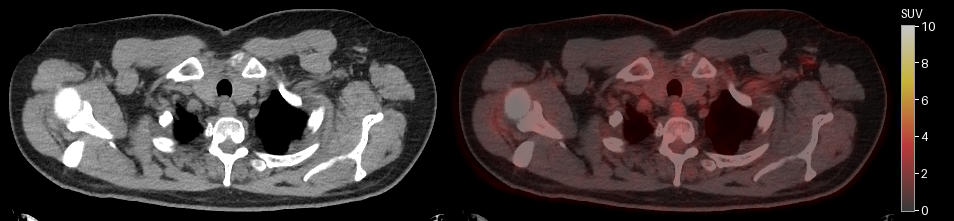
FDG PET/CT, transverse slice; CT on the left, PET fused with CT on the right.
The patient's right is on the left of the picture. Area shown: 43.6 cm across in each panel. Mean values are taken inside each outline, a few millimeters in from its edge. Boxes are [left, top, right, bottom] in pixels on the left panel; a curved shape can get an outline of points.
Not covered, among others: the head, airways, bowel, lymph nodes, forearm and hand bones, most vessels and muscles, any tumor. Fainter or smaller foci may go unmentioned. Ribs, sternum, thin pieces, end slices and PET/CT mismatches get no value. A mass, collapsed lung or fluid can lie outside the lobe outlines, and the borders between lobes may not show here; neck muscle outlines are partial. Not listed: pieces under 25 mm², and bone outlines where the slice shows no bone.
Level of the thoracic inlet.
Structures:
Left upper lobe: [257, 93, 304, 152]; SUVmean about 0.6
Right upper lobe: [175, 111, 197, 140]
Left thyroid lobe: [225, 74, 254, 104]; SUVmean about 1.5
Right thyroid lobe: [195, 75, 222, 104]; SUVmean about 1.4
Left deep back muscles: [233, 159, 263, 184]; SUVmean about 0.9
Right deep back muscles: [188, 155, 223, 181]; SUVmean about 0.7
Left clavicle: [242, 58, 267, 77]; SUVmean about 1.4
Right clavicle: [165, 58, 202, 80]; SUVmean about 1.3
Right humerus: [53, 87, 84, 122]; SUVmean about 0.4
Left scapula: outline 375,113 381,113 382,118 368,130 360,161 365,172 361,178 355,177 357,165 352,158 336,160 306,178 320,163 349,152 360,139 363,118; SUVmean about 0.8
Right scapula: outline 85,101 93,117 113,136 111,142 97,137 87,139 78,163 71,166 63,161 63,152 82,135 71,130 66,122 80,111; SUVmean about 1.0
Vertebrae (parts of two levels): [207, 118, 247, 184] and [252, 160, 264, 169]; SUVmean about 1.6
Right ribs: [160, 112, 172, 126] and [205, 125, 210, 135] and [154, 138, 175, 152]
Left ribs: [280, 90, 300, 107] and [307, 112, 321, 132] and [260, 146, 315, 166]